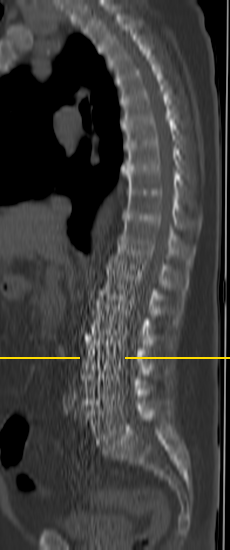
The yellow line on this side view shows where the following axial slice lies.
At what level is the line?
Level: L3.
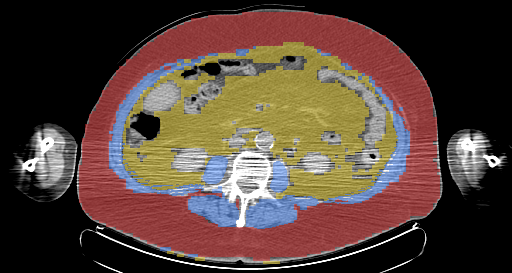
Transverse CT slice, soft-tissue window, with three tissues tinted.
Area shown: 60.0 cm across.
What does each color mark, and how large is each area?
Blue: skeletal muscle, 111 cm²
Yellow: visceral fat, 288 cm²
Red: subcutaneous fat, 434 cm²